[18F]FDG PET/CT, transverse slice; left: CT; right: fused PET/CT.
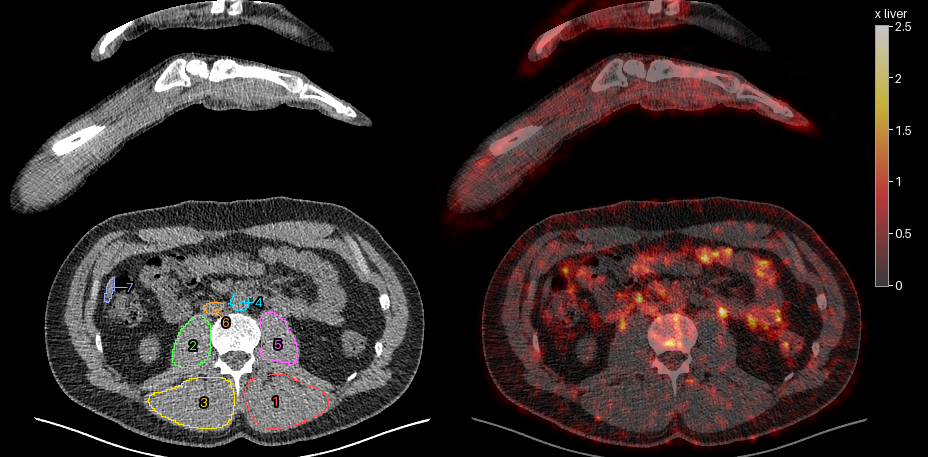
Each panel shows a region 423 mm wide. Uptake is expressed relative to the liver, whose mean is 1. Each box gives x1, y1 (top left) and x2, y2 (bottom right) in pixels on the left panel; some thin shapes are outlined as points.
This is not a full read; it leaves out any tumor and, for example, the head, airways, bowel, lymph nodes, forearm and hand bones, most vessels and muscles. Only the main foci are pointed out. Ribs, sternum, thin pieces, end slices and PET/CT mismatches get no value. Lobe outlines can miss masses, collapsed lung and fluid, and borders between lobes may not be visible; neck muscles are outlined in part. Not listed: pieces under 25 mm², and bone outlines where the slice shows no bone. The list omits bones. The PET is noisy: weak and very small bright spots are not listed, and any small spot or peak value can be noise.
The slice passes through the abdomen.
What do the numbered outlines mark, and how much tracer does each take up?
1: left deep back muscles, mean uptake 0.2 times the liver's
2: right psoas, mean uptake 0.1 times the liver's
3: right deep back muscles, mean uptake 0.1 times the liver's
4: aorta, mean uptake 0.5 times the liver's
5: left psoas, mean uptake 0.1 times the liver's
6: inferior vena cava
7: liver
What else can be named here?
Left kidney: x1=313 y1=349 x2=321 y2=359
Right kidney: x1=138 y1=334 x2=160 y2=364